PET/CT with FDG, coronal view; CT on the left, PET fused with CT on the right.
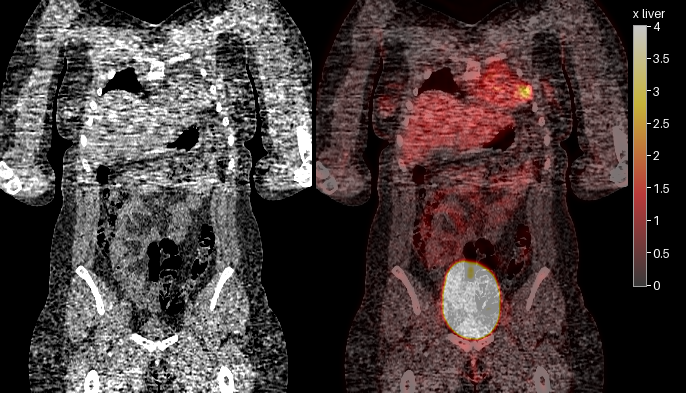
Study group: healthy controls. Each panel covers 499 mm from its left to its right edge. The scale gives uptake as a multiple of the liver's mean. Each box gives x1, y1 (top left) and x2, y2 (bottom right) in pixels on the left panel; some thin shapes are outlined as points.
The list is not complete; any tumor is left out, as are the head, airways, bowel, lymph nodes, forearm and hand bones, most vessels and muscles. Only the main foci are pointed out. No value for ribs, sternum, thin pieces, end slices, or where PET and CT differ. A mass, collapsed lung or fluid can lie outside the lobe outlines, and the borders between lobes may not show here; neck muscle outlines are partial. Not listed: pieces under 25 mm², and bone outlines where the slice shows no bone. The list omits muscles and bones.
The plane lies in the front part of the trunk.
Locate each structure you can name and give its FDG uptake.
| Structure | Location | Uptake |
|---|---|---|
| urinary bladder | x1=142 y1=315 x2=170 y2=336 | peak above 4 times the liver's mean, the top of the scale |
| gallbladder | x1=101 y1=157 x2=114 y2=166 | mean uptake 0.4 times the liver's |
| liver | x1=86 y1=91 x2=197 y2=171 | mean uptake on this slice 1.0 times the whole liver's mean |
| right middle lobe | x1=103 y1=70 x2=139 y2=93 | - |
| stomach | x1=142 y1=125 x2=202 y2=157 | mean uptake 0.3 times the liver's |
| myocardium | x1=202 y1=97 x2=212 y2=100 | peak uptake 2.1 times the liver's mean |
| right ventricle | x1=158 y1=73 x2=203 y2=110 | mean uptake 1.2 times the liver's |
| left external iliac or femoral artery | x1=188 y1=302 x2=193 y2=311 | - |
| right external iliac artery | x1=121 y1=298 x2=126 y2=307 | - |
| left external iliac or femoral vein | x1=183 y1=308 x2=191 y2=327 | mean uptake 0.6 times the liver's |
| right external iliac or femoral vein | x1=122 y1=305 x2=130 y2=325 | mean uptake 2.1 times the liver's |
On PET there is increased uptake at x1=126 y1=261 x2=183 y2=339, in or next to the urinary bladder (peak above 4 times the liver's mean, the top of the scale). The bladder's area of uptake on PET is larger than its outline on the CT.